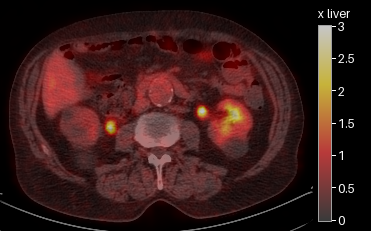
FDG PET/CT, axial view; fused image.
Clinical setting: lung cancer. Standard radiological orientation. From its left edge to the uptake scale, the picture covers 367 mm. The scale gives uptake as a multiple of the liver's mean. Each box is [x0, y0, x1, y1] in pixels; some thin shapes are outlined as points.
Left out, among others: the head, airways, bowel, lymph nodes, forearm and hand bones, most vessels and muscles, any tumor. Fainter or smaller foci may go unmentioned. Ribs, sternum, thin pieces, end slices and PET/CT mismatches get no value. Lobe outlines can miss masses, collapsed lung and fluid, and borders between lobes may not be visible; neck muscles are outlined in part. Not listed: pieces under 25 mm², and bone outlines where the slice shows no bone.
Abdominal level.
| Structure | Location | Uptake |
|---|---|---|
| left kidney | [208, 99, 251, 150] | mean uptake 1.0 times the liver's |
| right kidney | [62, 108, 102, 148] | - |
| liver | [42, 51, 86, 118] | mean uptake on this slice 0.9 times the whole liver's mean |
| aorta | [149, 80, 172, 105] | mean uptake 0.8 times the liver's |
| inferior vena cava | [133, 98, 149, 111] | - |
| left deep back muscles | [165, 162, 217, 197] | mean uptake 0.3 times the liver's |
| right deep back muscles | [100, 166, 154, 198] | mean uptake 0.3 times the liver's |
| left psoas | [182, 122, 198, 149] | mean uptake 0.3 times the liver's |
| right psoas | [116, 124, 132, 152] | mean uptake 0.4 times the liver's |
| vertebra | [135, 116, 178, 147] and outline 151,155 158,159 164,155 170,158 169,161 164,162 161,166 161,188 158,188 157,170 154,164 149,162 | - |
Increased uptake in or close to the left kidney lies at [229, 108, 239, 120]; peak uptake 2.7 times the liver's mean. Increased uptake in or close to the right kidney lies at [106, 123, 113, 132]; peak above 3 times the liver's mean, the top of the scale.
Further areas of uptake in the abdomen or pelvis: [198, 107, 205, 114]; peak above 3 times the liver's mean, the top of the scale.